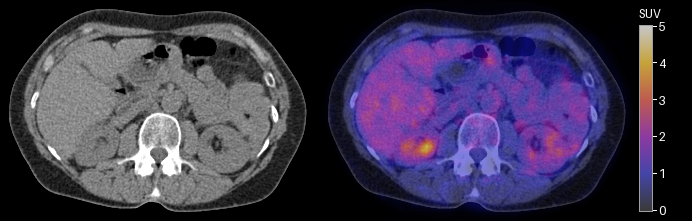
18F-FDG PET/CT, transverse slice; left: CT; right: fused PET/CT.
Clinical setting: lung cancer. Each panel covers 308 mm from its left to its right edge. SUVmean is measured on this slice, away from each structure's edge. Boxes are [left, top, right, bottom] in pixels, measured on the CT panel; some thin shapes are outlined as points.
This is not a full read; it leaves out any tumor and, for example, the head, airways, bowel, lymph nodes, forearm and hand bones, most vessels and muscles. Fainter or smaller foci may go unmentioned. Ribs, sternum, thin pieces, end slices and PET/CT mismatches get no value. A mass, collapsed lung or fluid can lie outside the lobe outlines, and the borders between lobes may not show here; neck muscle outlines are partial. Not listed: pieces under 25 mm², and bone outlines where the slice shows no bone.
Abdomen.
On this slice:
- Left kidney: [198, 125, 247, 171]; SUVmean 2.0, similar to the liver
- Right kidney: [75, 125, 117, 165]; SUVmean 2.4, above the liver
- Liver: [37, 38, 153, 157]; SUVmean 1.9
- Pancreas: [140, 68, 202, 93]; SUVmean 1.2, below the liver
- Stomach: [126, 43, 181, 76]; SUVmean 1.4, below the liver
- Aorta: [162, 91, 182, 111]; SUVmean 1.4, below the liver
- Inferior vena cava: [131, 98, 150, 111]
- Left deep back muscles: [163, 169, 225, 202]; SUVmean 0.8
- Right deep back muscles: [83, 168, 150, 201]; SUVmean 0.7
- Left psoas: [183, 122, 196, 156]; SUVmean 1.0
- Right psoas: [120, 126, 136, 153]; SUVmean 1.0
- Vertebrae (parts of two levels): [118, 112, 194, 174] and [143, 165, 151, 174] and [163, 165, 170, 174]; SUVmean 1.3
- Right ribs: [31, 92, 37, 107] and [48, 146, 59, 159]
- Left ribs: [265, 72, 273, 85] and [272, 106, 278, 121] and [259, 138, 268, 154]